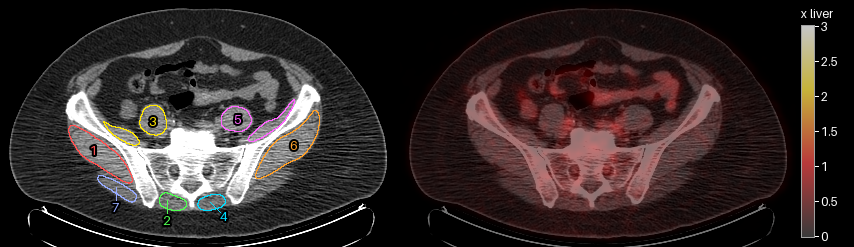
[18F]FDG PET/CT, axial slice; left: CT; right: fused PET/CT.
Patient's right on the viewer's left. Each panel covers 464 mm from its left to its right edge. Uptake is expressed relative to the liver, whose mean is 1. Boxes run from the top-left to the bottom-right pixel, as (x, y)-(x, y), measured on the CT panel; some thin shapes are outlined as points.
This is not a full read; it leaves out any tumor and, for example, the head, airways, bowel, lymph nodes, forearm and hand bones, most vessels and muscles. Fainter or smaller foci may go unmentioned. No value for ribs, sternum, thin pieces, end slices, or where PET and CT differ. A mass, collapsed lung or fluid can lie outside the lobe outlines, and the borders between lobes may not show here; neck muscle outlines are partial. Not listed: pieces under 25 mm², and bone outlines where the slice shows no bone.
Pelvis.
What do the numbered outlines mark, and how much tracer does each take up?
1: right gluteus medius, mean uptake 0.3 times the liver's
2: right deep back muscles, mean uptake 0.3 times the liver's
3: right psoas and iliacus, mean uptake 0.3 times the liver's
4: left deep back muscles, mean uptake 0.3 times the liver's
5: left psoas and iliacus, mean uptake 0.3 times the liver's
6: left gluteus medius, mean uptake 0.2 times the liver's
7: right gluteus maximus, mean uptake 0.2 times the liver's
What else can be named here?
Left iliac artery: (215, 118)-(221, 126)
Right iliac artery: (165, 118)-(173, 124)
Left iliac vein: (199, 121)-(220, 135)
Right iliac vein: (161, 124)-(170, 136)
Left gluteus maximus: (249, 171)-(288, 199); mean uptake 0.2 times the liver's
Left ilium: outline (304, 85) (316, 92) (318, 100) (313, 102) (301, 121) (278, 135) (263, 149) (241, 200) (233, 203) (226, 191) (240, 167) (245, 147) (265, 139) (284, 122) (297, 103); mean uptake 0.4 times the liver's
Right ilium: outline (80, 92) (84, 93) (92, 113) (109, 133) (126, 145) (139, 148) (137, 153) (143, 160) (157, 192) (152, 206) (144, 204) (120, 150) (104, 137) (69, 118) (66, 112) (67, 103); mean uptake 0.4 times the liver's
Sacrum: (139, 131)-(243, 206); mean uptake 0.5 times the liver's